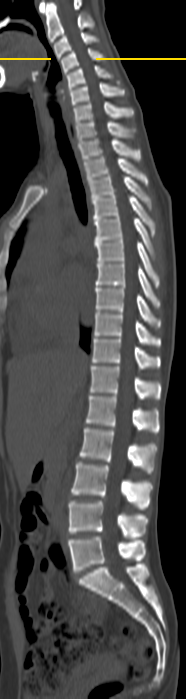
The yellow line on this side view shows where the following axial slice lies.
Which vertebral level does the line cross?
The line runs through the body of C4.
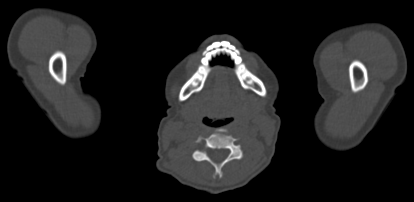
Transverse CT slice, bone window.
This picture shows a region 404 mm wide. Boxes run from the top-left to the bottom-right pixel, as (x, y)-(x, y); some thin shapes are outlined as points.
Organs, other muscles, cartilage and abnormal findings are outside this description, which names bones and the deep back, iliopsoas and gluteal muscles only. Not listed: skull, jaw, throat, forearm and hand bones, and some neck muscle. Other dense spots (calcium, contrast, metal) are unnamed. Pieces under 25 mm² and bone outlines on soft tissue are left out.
Labeled structures:
C4 vertebra: outline (212, 134) (237, 139) (233, 144) (239, 145) (242, 151) (241, 158) (225, 162) (221, 168) (222, 176) (215, 175) (214, 178) (215, 168) (210, 162) (192, 158) (192, 154) (199, 153) (207, 154) (215, 163) (228, 158) (231, 150) (227, 147) (206, 147) (204, 139) (195, 143) (199, 137) (207, 139)
Left humerus: (349, 59)-(367, 93)
Right humerus: (48, 50)-(66, 85)